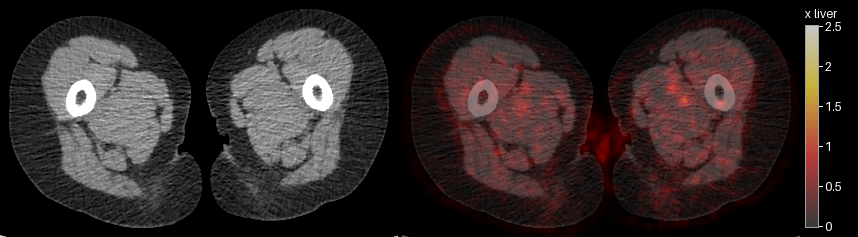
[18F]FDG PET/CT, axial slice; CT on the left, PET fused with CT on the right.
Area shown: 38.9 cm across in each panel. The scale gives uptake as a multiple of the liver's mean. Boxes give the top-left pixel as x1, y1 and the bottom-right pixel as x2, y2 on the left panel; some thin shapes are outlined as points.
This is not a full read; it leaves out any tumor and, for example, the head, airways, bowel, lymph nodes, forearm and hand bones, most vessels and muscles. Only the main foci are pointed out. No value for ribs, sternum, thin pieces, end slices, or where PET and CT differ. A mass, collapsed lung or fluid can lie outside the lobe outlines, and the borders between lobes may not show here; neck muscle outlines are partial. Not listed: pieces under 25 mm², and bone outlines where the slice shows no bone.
Level of the upper thighs, below the pelvic bones.
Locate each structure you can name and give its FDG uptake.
Structures:
- Left gluteus maximus: x1=297 y1=121 x2=337 y2=180; mean uptake 0.2 times the liver's
- Right gluteus maximus: x1=61 y1=133 x2=134 y2=194; mean uptake 0.2 times the liver's
- Left femur: x1=302 y1=74 x2=332 y2=111; mean uptake 0.2 times the liver's
- Right femur: x1=66 y1=79 x2=95 y2=116; mean uptake 0.2 times the liver's